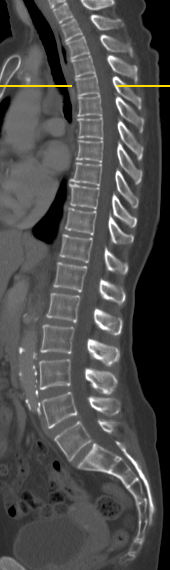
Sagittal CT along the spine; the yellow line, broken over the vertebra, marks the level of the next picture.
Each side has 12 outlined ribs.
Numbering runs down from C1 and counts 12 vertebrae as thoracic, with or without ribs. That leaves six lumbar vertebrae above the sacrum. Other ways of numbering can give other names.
Level: T5.
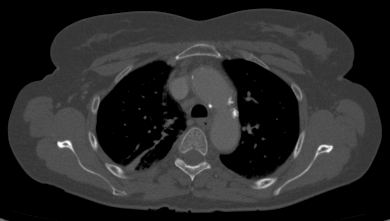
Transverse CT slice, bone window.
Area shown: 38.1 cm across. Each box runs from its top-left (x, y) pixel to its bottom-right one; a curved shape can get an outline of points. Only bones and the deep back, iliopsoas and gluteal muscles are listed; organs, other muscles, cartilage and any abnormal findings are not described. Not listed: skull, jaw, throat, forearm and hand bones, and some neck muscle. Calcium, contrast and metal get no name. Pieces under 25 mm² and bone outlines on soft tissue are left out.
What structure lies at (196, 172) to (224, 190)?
Left deep back muscles.
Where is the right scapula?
Outline (62, 140) (71, 142) (77, 157) (86, 168) (99, 174) (114, 188) (124, 193) (113, 193) (110, 185) (103, 178) (84, 169) (68, 148) (60, 148) (57, 145) (57, 142).
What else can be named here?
Left 4th rib: (294, 132) to (304, 157)
Right 3rd rib: (91, 97) to (99, 113)
Right 5th rib: (106, 163) to (125, 177)
Left 3rd rib: (291, 83) to (301, 99)
T5 vertebra: (179, 128) to (207, 154) and (174, 158) to (210, 179)
Right deep back muscles: (159, 169) to (187, 188)
Left 2nd rib: (246, 54) to (269, 68)
Right 2nd rib: (116, 66) to (132, 82)
Left 5th rib: (253, 178) to (275, 188)
Left scapula: outline (321, 144) (329, 144) (332, 149) (318, 155) (303, 174) (288, 182) (275, 193) (282, 184) (308, 166)
Right 4th rib: (88, 132) to (96, 150)
Sternum: (176, 43) to (219, 58)